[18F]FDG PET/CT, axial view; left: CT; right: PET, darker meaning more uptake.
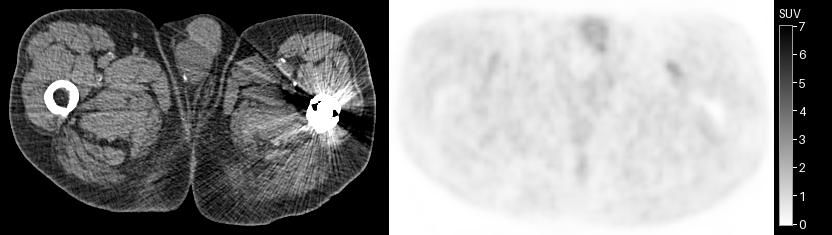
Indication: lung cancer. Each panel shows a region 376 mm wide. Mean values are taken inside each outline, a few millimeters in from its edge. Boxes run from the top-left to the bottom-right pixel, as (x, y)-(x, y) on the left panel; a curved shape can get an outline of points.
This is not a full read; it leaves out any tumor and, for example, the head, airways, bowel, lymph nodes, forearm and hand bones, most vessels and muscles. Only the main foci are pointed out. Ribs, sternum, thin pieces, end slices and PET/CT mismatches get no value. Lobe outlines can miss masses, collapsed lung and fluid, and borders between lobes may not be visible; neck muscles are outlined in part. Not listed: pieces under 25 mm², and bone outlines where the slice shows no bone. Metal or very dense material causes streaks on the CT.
Upper thighs.
Left gluteus maximus, (259, 147)-(320, 195), mean SUV 0.6. The right gluteus maximus is at (59, 138)-(118, 183), mean SUV 0.7. Left femur, (306, 91)-(340, 133), mean SUV 0.5. Right femur, (44, 79)-(78, 115), mean SUV 0.5.